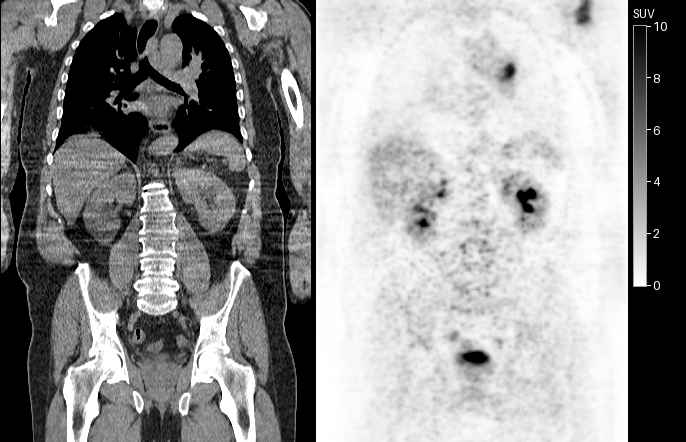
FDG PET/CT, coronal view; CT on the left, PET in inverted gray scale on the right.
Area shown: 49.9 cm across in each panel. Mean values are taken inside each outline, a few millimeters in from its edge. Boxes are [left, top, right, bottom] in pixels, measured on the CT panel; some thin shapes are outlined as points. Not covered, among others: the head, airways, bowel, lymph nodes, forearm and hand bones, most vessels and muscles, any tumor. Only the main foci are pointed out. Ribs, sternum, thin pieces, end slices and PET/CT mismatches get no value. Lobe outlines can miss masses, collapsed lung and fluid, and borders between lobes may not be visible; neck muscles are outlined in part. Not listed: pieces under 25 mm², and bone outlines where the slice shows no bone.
The plane lies in the middle of the trunk.
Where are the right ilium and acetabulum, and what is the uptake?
Outline 79,262 82,264 84,262 87,266 87,293 93,306 104,315 105,313 106,315 107,313 114,313 114,332 123,350 128,383 123,379 113,381 112,376 118,372 118,367 111,355 107,353 91,355 89,353 93,342 91,322 80,291 79,277 74,272; SUVmean about 1.8.
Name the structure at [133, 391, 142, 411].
Right inferior pubic (ischiopubic) ramus and ischium, SUVmean about 1.8.
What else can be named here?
Right kidney: [83, 174, 134, 242]; SUVmean about 4.0
Spleen: [183, 131, 245, 171]; SUVmean about 1.9
Aorta: [159, 34, 182, 66] and [149, 135, 177, 154]; SUVmean about 1.9
Left ilium and acetabulum: outline 235,260 240,262 248,270 249,274 243,277 234,301 231,303 226,320 224,338 229,351 227,353 220,353 219,351 207,353 201,360 201,370 211,379 210,381 197,381 194,385 191,385 192,365 197,339 200,334 200,322 202,318 213,315 227,301 230,287 232,286 230,272 232,271 232,262; SUVmean about 1.7
Urinary bladder: [162, 356, 166, 357]
Left iliopsoas: [176, 214, 229, 316]; SUVmean about 1.2
Right upper lobe: [65, 15, 135, 100]; SUVmean about 0.6
Left atrium: [135, 97, 167, 115]; SUVmean about 1.7
Left femur: [198, 348, 254, 441]; SUVmean about 1.3
Left ribs: [192, 13, 206, 21] and [214, 26, 223, 35] and [226, 43, 232, 51] and [232, 60, 237, 68] and [235, 75, 240, 83] and [236, 90, 242, 100] and [238, 107, 243, 119] and [241, 127, 246, 139] and [247, 150, 250, 160] and [249, 180, 253, 188] and [243, 210, 246, 213]
Left scapula: [239, 6, 265, 29]; SUVmean about 2.0
Right gluteus minimus: [74, 303, 91, 362]; SUVmean about 1.0
Right iliopsoas: [89, 217, 138, 312]; SUVmean about 1.3
Vertebrae (parts of 8 levels): [144, 0, 161, 6] and [149, 6, 157, 12] and [143, 182, 161, 188] and [141, 189, 171, 211] and [139, 214, 177, 233] and [139, 238, 176, 256] and [141, 258, 173, 274] and [134, 277, 177, 295]; SUVmean about 2.3
Left kidney: [176, 169, 234, 231]; SUVmean about 3.7
Left adrenal gland: [174, 161, 180, 171]
Left gluteus medius: [237, 279, 264, 357]; SUVmean about 0.9
Liver: [51, 133, 125, 224]; SUVmean about 2.6 away from the focus
Left lower lobe: [173, 90, 241, 149]; SUVmean about 0.7
Right lower lobe: [55, 94, 146, 162] and [126, 96, 135, 98]; SUVmean about 0.7
Left gluteus minimus: [227, 303, 243, 360]; SUVmean about 1.3
Pulmonary artery: [169, 69, 187, 81] and [190, 86, 196, 95]
Left humerus: [282, 69, 302, 128]; SUVmean about 1.1
Right humerus: [1, 105, 3, 113]
Left inferior pubic (ischiopubic) ramus and ischium: [178, 391, 189, 415]; SUVmean about 1.9
Sacrum: [136, 300, 175, 314]; SUVmean about 2.4
Right scapula: outline 51,0 74,1 59,6 56,11 54,25 46,25 44,19 45,17 49,17 53,10; SUVmean about 1.3
Right ribs: [99, 11, 112, 18] and [83, 22, 93, 31] and [72, 41, 78, 48] and [65, 56, 71, 65] and [62, 73, 67, 83] and [58, 90, 64, 100] and [57, 107, 61, 119] and [52, 129, 57, 139] and [47, 154, 51, 164] and [46, 185, 50, 194]
Right gluteus medius: [51, 275, 76, 374]; SUVmean about 1.1
Right femur: [63, 350, 120, 441]; SUVmean about 1.2
Left upper lobe: [172, 15, 234, 93]; SUVmean about 0.6
Right middle lobe: [63, 99, 76, 106] and [87, 94, 104, 98] and [80, 99, 84, 100]
On PET there is increased uptake at [140, 345, 173, 368], in or next to the urinary bladder (peak over SUV 10, where the scale ends). Increased uptake in or close to the left kidney lies at [186, 180, 195, 194], [198, 185, 226, 222] and [211, 223, 217, 227]; highest among them: peak over SUV 10, where the scale ends. Increased uptake in or close to the right kidney lies at [91, 180, 131, 235], [113, 200, 115, 205] and [114, 185, 118, 188]; highest among them: peak over SUV 10, where the scale ends.
A focus of increased uptake lies in the chest, left of the midline, next to the left upper lobe and the pulmonary artery, at [180, 60, 200, 81]; peak SUV 9.7 in this picture. A focus of increased uptake lies at the level of the lower neck, 18 cm left of the midline, next to the left scapula, at [258, 0, 275, 25]; peak SUV 8.0 in this picture. There is a focus of increased uptake over the liver (peak SUV 4.4 in this picture), at [86, 182, 89, 192]. There is a focus of increased uptake in the chest, left of the midline (peak SUV 4.0 in this picture), at [157, 64, 162, 68].
There is also increased uptake at [135, 331, 140, 340] (peak SUV 4.8 in this picture), outside the named organs.